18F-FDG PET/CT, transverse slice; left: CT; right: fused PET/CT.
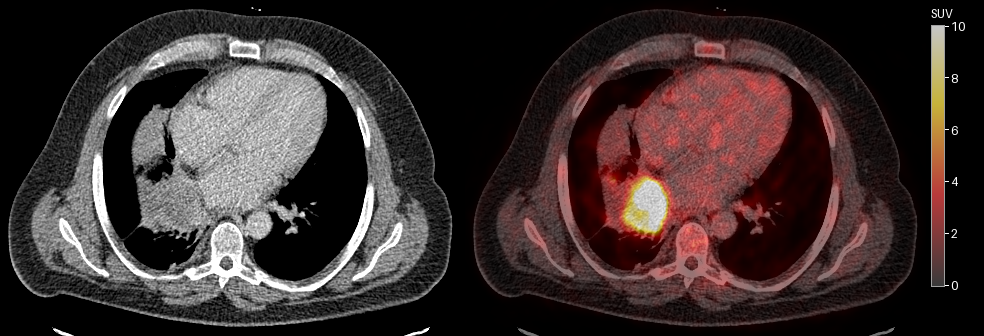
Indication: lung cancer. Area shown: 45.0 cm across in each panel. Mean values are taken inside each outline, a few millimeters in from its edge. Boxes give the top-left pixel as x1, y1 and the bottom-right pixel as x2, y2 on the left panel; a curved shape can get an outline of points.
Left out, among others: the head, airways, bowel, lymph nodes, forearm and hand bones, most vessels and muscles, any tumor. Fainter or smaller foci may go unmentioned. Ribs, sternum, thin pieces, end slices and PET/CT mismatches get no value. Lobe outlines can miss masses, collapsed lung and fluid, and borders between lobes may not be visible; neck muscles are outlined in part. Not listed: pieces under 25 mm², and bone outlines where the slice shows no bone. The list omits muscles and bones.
Thoracic level.
Structures:
Left lower lobe: x1=254 y1=181 x2=364 y2=279; SUVmean about 0.7
Right lower lobe: x1=123 y1=229 x2=194 y2=268; SUVmean about 0.8
Right middle lobe: outline 193,69 207,73 196,80 172,107 154,108 129,131 132,198 134,206 141,211 108,208 103,187 103,146 120,104 142,81 and x1=166 y1=136 x2=173 y2=152; SUVmean about 0.7
Left upper lobe: x1=288 y1=77 x2=365 y2=191; SUVmean about 0.7
Right upper lobe: x1=108 y1=209 x2=144 y2=237
Myocardium: outline 293,75 307,75 319,84 324,92 327,113 321,139 310,159 298,173 282,177 279,172 296,159 313,131 317,110 313,91 305,83 294,83 278,98 259,127 239,137 237,132 266,92; SUVmean about 2.2
Left atrium: x1=202 y1=152 x2=278 y2=207; SUVmean about 1.8
Right atrium: x1=171 y1=109 x2=230 y2=167; SUVmean about 1.9
Left ventricle: x1=239 y1=83 x2=316 y2=173; SUVmean about 2.0
Right ventricle: x1=199 y1=66 x2=292 y2=136; SUVmean about 2.0
Aorta: x1=246 y1=212 x2=272 y2=239; SUVmean about 1.8
An area of increased uptake lies in the chest, right of the midline, next to the left atrium, covering x1=156 y1=174 x2=206 y2=236; peak over SUV 10, where the scale ends.